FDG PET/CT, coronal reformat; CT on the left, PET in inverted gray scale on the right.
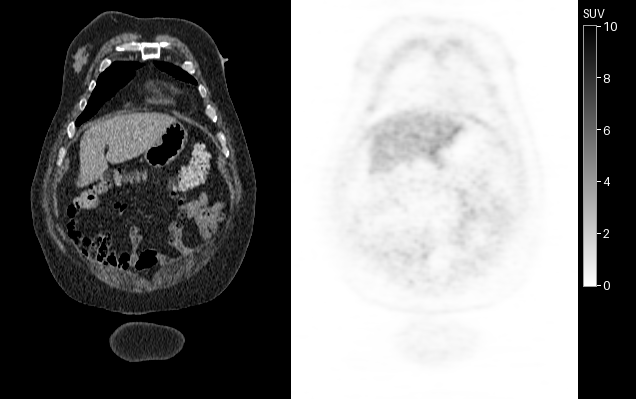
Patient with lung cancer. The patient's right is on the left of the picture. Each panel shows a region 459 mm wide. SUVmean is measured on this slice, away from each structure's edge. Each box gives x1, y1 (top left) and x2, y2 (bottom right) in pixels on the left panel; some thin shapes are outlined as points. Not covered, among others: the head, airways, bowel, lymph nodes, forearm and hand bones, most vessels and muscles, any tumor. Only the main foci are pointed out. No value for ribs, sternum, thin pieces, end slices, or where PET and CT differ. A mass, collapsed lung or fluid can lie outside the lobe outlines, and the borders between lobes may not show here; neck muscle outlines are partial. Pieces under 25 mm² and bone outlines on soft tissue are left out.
The plane lies in the front part of the trunk.
Liver x1=76 y1=112 x2=175 y2=186: SUVmean 2.2. Right middle lobe, outline 134,62 140,65 132,69 133,76 107,100 104,100 95,113 76,125 77,118 84,110 93,93 93,88 96,87 99,75 108,69 117,69, SUVmean 0.2, well below the liver. Left upper lobe at outline 155,62 164,62 165,64 179,67 192,77 196,83 176,78 170,72 158,68. Right upper lobe: x1=105 y1=62 x2=133 y2=70. Stomach x1=143 y1=122 x2=186 y2=166: SUVmean 0.7; within 1 cm of its outline or inside it: peak SUV 4.2 in this picture. Right ventricle at x1=150 y1=84 x2=176 y2=106. The sternum is at x1=140 y1=43 x2=159 y2=59. Right ribs at x1=99 y1=62 x2=102 y2=70 and x1=89 y1=81 x2=95 y2=89 and x1=79 y1=99 x2=85 y2=110 and x1=67 y1=122 x2=73 y2=136. Left rib: x1=199 y1=84 x2=205 y2=96.